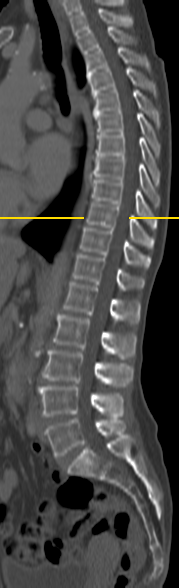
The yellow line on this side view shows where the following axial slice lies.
The slice is at T10.
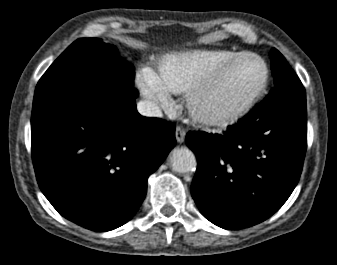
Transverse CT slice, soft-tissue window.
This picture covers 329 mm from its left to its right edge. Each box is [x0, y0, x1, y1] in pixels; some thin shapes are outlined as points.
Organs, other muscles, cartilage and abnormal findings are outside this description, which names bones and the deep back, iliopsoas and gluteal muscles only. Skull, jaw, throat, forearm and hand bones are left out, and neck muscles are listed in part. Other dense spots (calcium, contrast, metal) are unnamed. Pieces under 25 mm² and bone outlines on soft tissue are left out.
[{"structure": "part of T9", "location": "[166, 227, 172, 242]"}, {"structure": "T10 vertebra", "location": "[138, 173, 197, 231]"}, {"structure": "left 7th rib", "location": "[295, 64, 308, 86]"}, {"structure": "left 8th rib", "location": "[308, 122, 311, 147]"}, {"structure": "left 9th rib", "location": "[269, 185, 299, 221]"}, {"structure": "left 10th rib", "location": "outline 188,202 206,220 222,228 227,234 206,231 201,228 195,217 187,209"}, {"structure": "right 7th rib", "location": "[34, 58, 51, 81]"}, {"structure": "right 8th rib", "location": "[25, 122, 30, 152]"}, {"structure": "right 9th rib", "location": "[38, 193, 65, 224]"}, {"structure": "right 10th rib", "location": "[105, 218, 140, 237]"}, {"structure": "left deep back muscles", "location": "[174, 227, 216, 246]"}, {"structure": "right deep back muscles", "location": "[128, 227, 165, 244]"}]